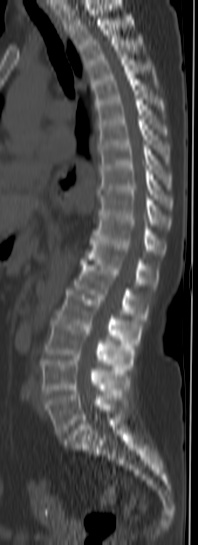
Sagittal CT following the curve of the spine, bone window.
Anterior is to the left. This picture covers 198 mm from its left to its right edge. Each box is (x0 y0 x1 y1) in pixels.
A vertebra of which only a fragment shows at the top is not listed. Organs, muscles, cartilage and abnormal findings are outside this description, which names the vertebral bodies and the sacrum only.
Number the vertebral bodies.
The C7 vertebra is at (52 0 67 10) (cut by the top edge). T1: (62 10 79 29). T2: (73 25 89 45). T3 at (82 45 101 64). T4: (89 65 111 84). T5: (94 80 117 104). The T6 vertebra is at (98 100 123 124). T7 at (100 125 128 144). T8 at (102 145 131 166). The T9 vertebra is at (102 170 134 189). T10 at (101 190 134 214). The T11 vertebra is at (98 215 133 244). T12: (94 245 126 269). The L1 vertebra is at (75 265 111 296). The L2 vertebra is at (61 293 99 324). L3: (47 323 86 354). L4 at (42 360 77 389). The L5 vertebra is at (47 395 83 429). Sacrum and coccyx at (64 415 174 534).